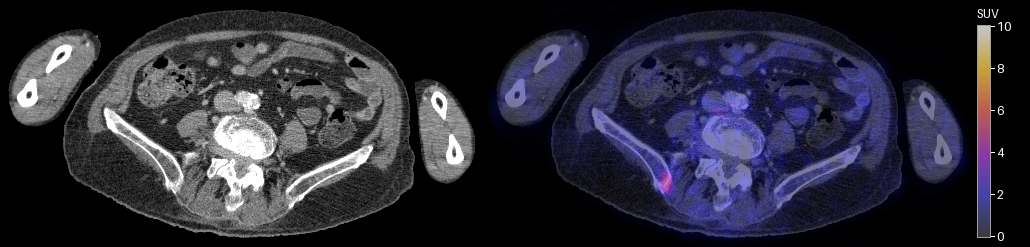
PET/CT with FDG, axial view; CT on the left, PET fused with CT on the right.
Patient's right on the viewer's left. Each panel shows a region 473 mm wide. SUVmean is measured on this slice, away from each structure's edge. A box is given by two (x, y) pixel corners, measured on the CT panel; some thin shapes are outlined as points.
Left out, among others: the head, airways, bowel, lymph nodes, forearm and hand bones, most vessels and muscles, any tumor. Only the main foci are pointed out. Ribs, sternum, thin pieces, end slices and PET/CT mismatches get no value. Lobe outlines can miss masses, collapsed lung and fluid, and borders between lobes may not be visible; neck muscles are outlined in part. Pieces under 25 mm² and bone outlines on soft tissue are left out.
Lower abdomen, at the iliac crests.
Structures:
Left common iliac artery: (248, 96)-(259, 109)
Right common iliac artery: (234, 91)-(250, 106)
Inferior vena cava: (216, 91)-(235, 109)
Left deep back muscles: (242, 188)-(283, 224); SUVmean 1.2
Right deep back muscles: (184, 170)-(224, 218); SUVmean 1.4
Right gluteus medius: outline (120, 139) (127, 139) (146, 151) (155, 162) (156, 170) (143, 164) (123, 146)
Left psoas: (282, 122)-(306, 153); SUVmean 1.1
Right psoas: (179, 111)-(207, 141); SUVmean 1.2
Left ilium: outline (365, 145) (372, 145) (366, 161) (320, 181) (288, 207) (287, 188) (302, 174) (338, 161); SUVmean 1.2
Right ilium: outline (105, 107) (172, 154) (183, 174) (183, 181) (175, 193) (168, 189) (162, 170) (146, 150) (107, 126) (103, 115); SUVmean 1.5 outside the focus
Vertebrae (parts of two levels): (215, 116)-(276, 158) and (186, 152)-(196, 161) and (207, 159)-(226, 176) and (217, 164)-(256, 209) and (250, 164)-(263, 184); SUVmean 1.7
Focal uptake in the right ilium, at (174, 175)-(181, 188): peak SUV 4.5 in this picture.